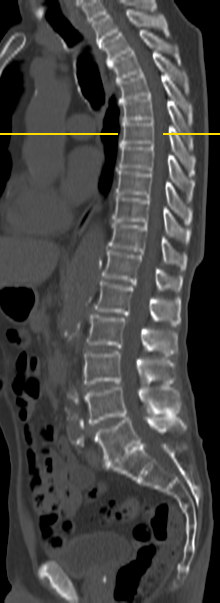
The yellow line on this side view shows where the following axial slice lies.
The slice is at T7.
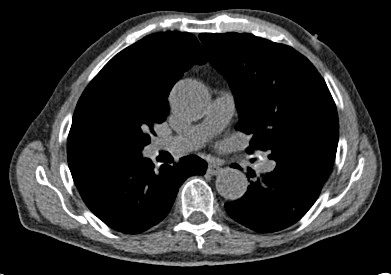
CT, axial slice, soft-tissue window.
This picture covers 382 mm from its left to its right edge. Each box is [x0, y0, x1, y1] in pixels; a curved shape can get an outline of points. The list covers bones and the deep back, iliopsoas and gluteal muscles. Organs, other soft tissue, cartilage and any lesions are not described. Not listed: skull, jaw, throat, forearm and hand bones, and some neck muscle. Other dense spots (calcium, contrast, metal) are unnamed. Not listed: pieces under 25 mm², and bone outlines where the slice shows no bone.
Structures:
- Part of T6: [196, 236, 203, 246]
- T7 vertebra: [173, 179, 229, 235]
- Left 4th rib: [277, 34, 286, 41]
- Left 5th rib: [326, 74, 342, 108]
- Left 6th rib: [335, 140, 345, 172]
- Left 7th rib: outline 324,194 326,194 326,199 317,215 302,229 295,232 301,225 300,220 309,212 316,200 320,199
- Right 4th rib: [89, 45, 121, 79]
- Right 5th rib: [59, 116, 71, 142]
- Right 6th rib: [61, 165, 72, 193]
- Right 7th rib: [86, 213, 117, 238]
- Sternum: [182, 17, 221, 32]
- Left scapula: [327, 159, 363, 205]
- Right scapula: outline 39,166 43,169 48,182 61,194 66,208 74,215 81,215 86,222 81,222 70,215 64,209 58,194 51,187 37,180 36,170
- Left deep back muscles: [206, 233, 243, 250]
- Right deep back muscles: [152, 233, 194, 250]